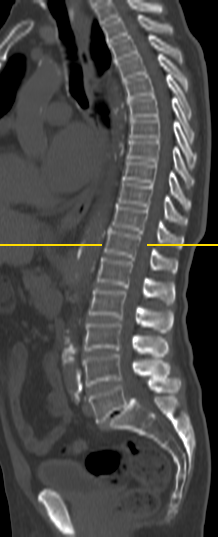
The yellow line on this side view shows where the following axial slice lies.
Level: T12.
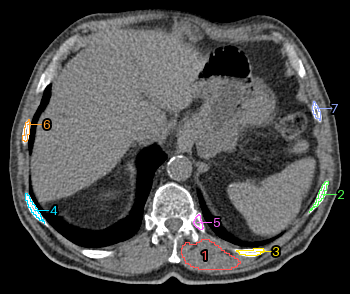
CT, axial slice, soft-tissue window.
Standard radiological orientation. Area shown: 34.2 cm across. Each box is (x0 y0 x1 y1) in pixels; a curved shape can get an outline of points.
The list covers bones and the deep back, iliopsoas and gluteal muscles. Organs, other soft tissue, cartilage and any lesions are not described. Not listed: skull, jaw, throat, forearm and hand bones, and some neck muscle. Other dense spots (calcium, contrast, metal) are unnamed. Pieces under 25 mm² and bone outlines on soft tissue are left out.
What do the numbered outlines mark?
1: left paraspinal muscles
2: left rib 10
3: left rib 11
4: right rib 10
5: left rib 12
6: right rib 9
7: left rib 9
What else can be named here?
Part of T11: (168 244 178 261)
T12: (152 182 197 243)
Right rib 8: (38 73 49 89)
Right rib 11: (82 250 107 257)
Right rib 12: (146 216 153 228)
Right paraspinal muscles: (110 239 167 269)